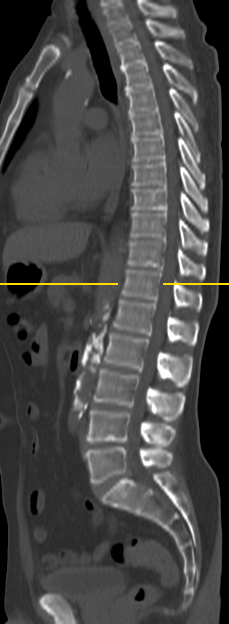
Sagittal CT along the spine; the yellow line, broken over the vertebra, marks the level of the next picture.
The line runs through the body of T12.
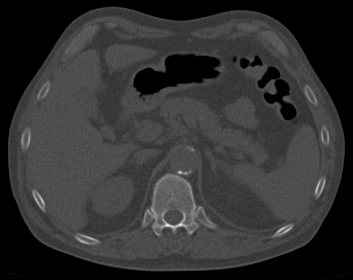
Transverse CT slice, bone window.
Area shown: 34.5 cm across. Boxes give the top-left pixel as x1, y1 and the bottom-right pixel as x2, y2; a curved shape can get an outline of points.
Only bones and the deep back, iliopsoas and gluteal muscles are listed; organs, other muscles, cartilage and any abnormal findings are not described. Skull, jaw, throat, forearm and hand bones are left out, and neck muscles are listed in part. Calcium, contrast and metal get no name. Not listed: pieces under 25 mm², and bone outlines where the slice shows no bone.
Anatomy:
- T12 vertebra: x1=151 y1=174 x2=199 y2=235
- Left 8th rib: x1=304 y1=85 x2=316 y2=104
- Left 9th rib: x1=321 y1=125 x2=328 y2=142
- Left 10th rib: x1=315 y1=176 x2=325 y2=196
- Left 11th rib: x1=272 y1=224 x2=293 y2=236
- Left 12th rib: x1=195 y1=207 x2=216 y2=227
- Right 8th rib: x1=38 y1=80 x2=49 y2=98
- Right 9th rib: x1=21 y1=127 x2=29 y2=149
- Right 10th rib: x1=32 y1=188 x2=43 y2=210
- Right 11th rib: x1=74 y1=234 x2=99 y2=244
- Right 12th rib: x1=142 y1=210 x2=152 y2=225
- Left deep back muscles: x1=180 y1=231 x2=256 y2=256
- Right deep back muscles: x1=111 y1=231 x2=170 y2=255